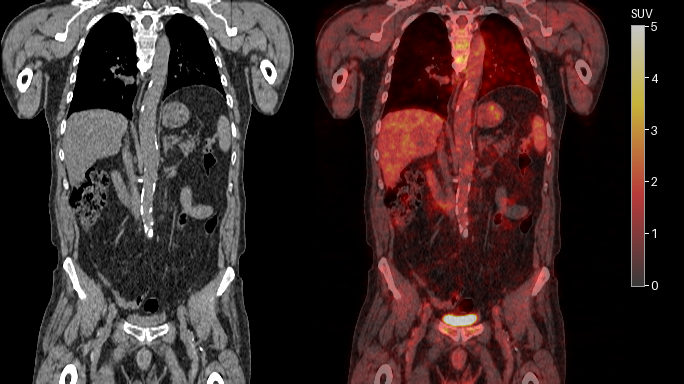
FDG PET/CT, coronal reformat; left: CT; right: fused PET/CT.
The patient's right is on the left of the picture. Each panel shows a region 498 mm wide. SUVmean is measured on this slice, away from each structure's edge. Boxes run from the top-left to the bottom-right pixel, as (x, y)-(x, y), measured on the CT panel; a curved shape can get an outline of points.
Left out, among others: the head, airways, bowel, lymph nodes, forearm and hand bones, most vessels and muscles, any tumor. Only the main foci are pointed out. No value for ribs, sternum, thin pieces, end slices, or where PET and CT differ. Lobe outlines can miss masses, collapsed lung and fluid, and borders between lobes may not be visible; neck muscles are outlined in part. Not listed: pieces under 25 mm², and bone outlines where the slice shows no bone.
The plane lies in the middle of the trunk.
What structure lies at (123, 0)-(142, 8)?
Right deep back muscles, SUVmean 0.8.
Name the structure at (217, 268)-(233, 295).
Left ilium, SUVmean 1.3.
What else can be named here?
Left ribs: (167, 7)-(180, 14) and (194, 17)-(207, 29) and (157, 22)-(162, 29) and (208, 39)-(215, 50) and (215, 56)-(221, 66) and (221, 75)-(226, 85) and (227, 96)-(231, 108) and (231, 124)-(235, 136) and (231, 152)-(235, 164)
Left external iliac or femoral vein: (177, 309)-(187, 338); SUVmean 0.9
Left adrenal gland: (163, 139)-(173, 154)
Left pubic bone: (145, 324)-(167, 340); SUVmean 2.0
Portal and splenic vein: (171, 137)-(179, 143)
Right ribs: (115, 6)-(127, 12) and (86, 15)-(99, 29) and (131, 21)-(135, 29) and (77, 39)-(83, 50) and (73, 56)-(78, 66) and (70, 73)-(75, 83) and (67, 92)-(71, 102) and (61, 120)-(64, 134) and (59, 150)-(63, 160) and (63, 180)-(67, 188)
Right femur: (59, 363)-(76, 383); SUVmean 0.6
Pancreas: (178, 139)-(196, 154); SUVmean 0.9
Right iliopsoas: (78, 270)-(105, 334); SUVmean 0.8
Right external iliac or femoral vein: (102, 307)-(116, 332)
Right external iliac or femoral artery: (108, 303)-(114, 310)
Liver: (63, 111)-(127, 184); SUVmean 1.9
Left humerus: (260, 60)-(275, 83); SUVmean 0.7
Spleen: (217, 116)-(229, 149); SUVmean 2.1
Inferior vena cava: outline (125, 144) (128, 144) (130, 160) (132, 161) (132, 179) (139, 200) (138, 216) (136, 218) (131, 211) (130, 178) (122, 154)
Right lower lobe: (68, 43)-(136, 119); SUVmean 0.6
Stomach: (161, 101)-(188, 128); SUVmean 1.6
Left iliopsoas: (188, 273)-(217, 338); SUVmean 0.8
Left external iliac or femoral artery: (178, 305)-(185, 312)
Vertebrae (parts of six levels): (143, 0)-(151, 8) and (127, 6)-(167, 18) and (136, 19)-(156, 38) and (135, 39)-(155, 51) and (137, 52)-(153, 65) and (137, 64)-(148, 72); SUVmean 2.4
Left femur: (207, 373)-(223, 383); SUVmean 0.5
Left lower lobe: (163, 21)-(224, 98); SUVmean 1.2
Aorta: (138, 37)-(169, 233); SUVmean 1.5
Left deep back muscles: (149, 0)-(169, 8); SUVmean 0.7
Left upper lobe: outline (177, 13) (178, 15) (189, 17) (198, 24) (205, 34) (212, 57) (197, 48) (177, 21) (170, 20); SUVmean 0.5
Right scapula: outline (74, 0) (83, 0) (84, 2) (89, 0) (99, 1) (96, 5) (91, 5) (82, 10) (79, 13) (80, 16) (78, 14) (69, 22) (66, 36) (61, 42) (55, 38) (57, 32) (64, 32) (67, 22) (79, 10) (78, 6) (73, 5); SUVmean 1.1
Right pubic bone: (124, 322)-(144, 340); SUVmean 2.1
Left scapula: outline (191, 0) (218, 0) (210, 8) (214, 13) (218, 15) (220, 13) (225, 19) (227, 26) (230, 28) (234, 26) (235, 35) (227, 35) (223, 19) (214, 16) (206, 5); SUVmean 1.2
Right ilium: outline (68, 257) (73, 266) (83, 297) (80, 297) (77, 290) (73, 287) (70, 277) (64, 269) (65, 258); SUVmean 1.2
Right upper lobe: (79, 13)-(132, 66); SUVmean 0.4
Urinary bladder: (127, 313)-(164, 327); peak above SUV 5, the top of the scale
Right humerus: (17, 67)-(31, 93); SUVmean 1.1